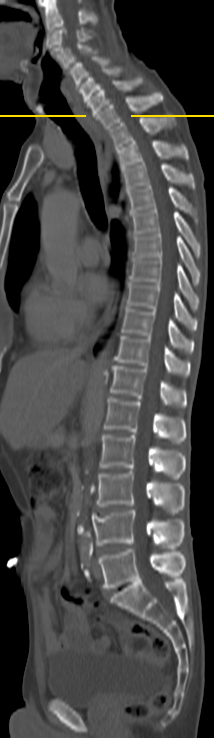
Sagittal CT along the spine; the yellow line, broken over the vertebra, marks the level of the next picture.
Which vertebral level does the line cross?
The line crosses the T1 vertebral body.
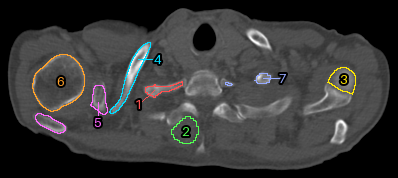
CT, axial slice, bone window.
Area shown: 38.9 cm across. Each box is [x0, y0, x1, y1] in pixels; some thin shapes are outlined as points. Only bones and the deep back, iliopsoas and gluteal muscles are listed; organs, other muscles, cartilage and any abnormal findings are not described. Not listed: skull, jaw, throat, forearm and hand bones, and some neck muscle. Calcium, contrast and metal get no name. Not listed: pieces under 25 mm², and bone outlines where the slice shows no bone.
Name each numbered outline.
1: right 1st rib
2: right deep back muscles
3: left humerus
4: right clavicle
5: right scapula
6: right humerus
7: left 1st rib
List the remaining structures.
Part of C7: [194, 70, 210, 74]
T1 vertebra: [185, 75, 221, 95] and [187, 107, 198, 115]
Part of T2: [214, 103, 241, 122] and [167, 103, 193, 125] and [199, 143, 202, 151]
Left 2nd rib: [234, 96, 290, 117]
Right 2nd rib: [150, 113, 169, 119]
Left clavicle: [245, 28, 271, 50]
Left scapula: outline 327,83 351,95 350,100 334,113 348,126 340,143 331,142 334,133 331,114 302,113 306,104 316,102 324,95
Left deep back muscles: [211, 120, 241, 146]